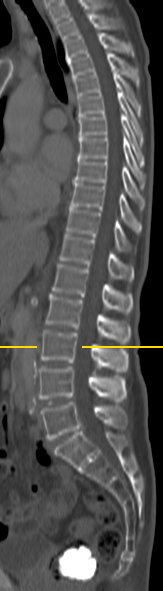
Sagittal CT along the spine; the yellow line, broken over the vertebra, marks the level of the next picture.
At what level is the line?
The line crosses the L3 vertebral body.
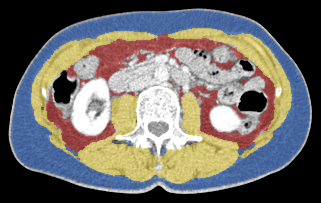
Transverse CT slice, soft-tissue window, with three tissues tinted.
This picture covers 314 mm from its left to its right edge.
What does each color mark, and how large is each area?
Blue: subcutaneous fat, 121 cm²
Red: visceral fat, 52 cm²
Yellow: skeletal muscle, 114 cm²